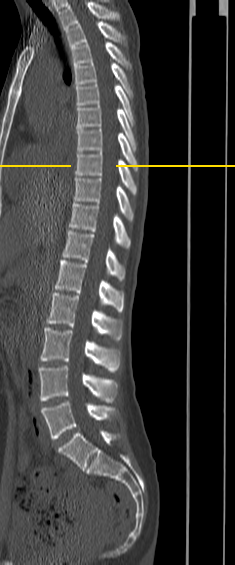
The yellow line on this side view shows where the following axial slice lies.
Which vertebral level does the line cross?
Level: T9.
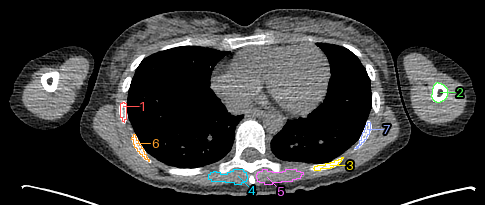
Axial CT, soft-tissue window.
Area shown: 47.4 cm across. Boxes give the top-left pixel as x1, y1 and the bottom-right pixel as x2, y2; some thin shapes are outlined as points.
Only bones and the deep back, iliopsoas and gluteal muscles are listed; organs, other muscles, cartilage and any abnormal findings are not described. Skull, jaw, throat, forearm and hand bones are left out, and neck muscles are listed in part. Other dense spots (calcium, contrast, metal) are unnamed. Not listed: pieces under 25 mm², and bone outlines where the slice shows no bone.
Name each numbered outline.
1: right 7th rib
2: left humerus
3: left 9th rib
4: right deep back muscles
5: left deep back muscles
6: right 8th rib
7: left 8th rib
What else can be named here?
T9 vertebra: x1=221 y1=122 x2=278 y2=171
Left 5th rib: x1=344 y1=45 x2=360 y2=54
Left 6th rib: x1=367 y1=65 x2=373 y2=79
Left 7th rib: x1=373 y1=92 x2=380 y2=111
Right 4th rib: x1=164 y1=38 x2=190 y2=48
Right 5th rib: x1=131 y1=55 x2=143 y2=68
Right 6th rib: x1=124 y1=77 x2=130 y2=90
Right 9th rib: x1=168 y1=169 x2=196 y2=174
Sternum: x1=229 y1=35 x2=264 y2=47
Right humerus: x1=41 y1=72 x2=58 y2=91